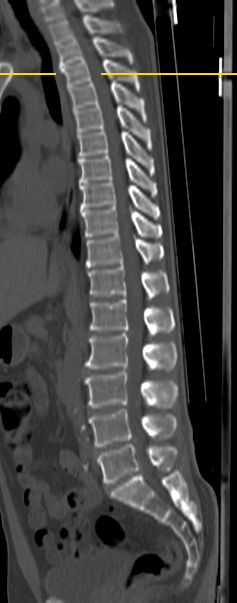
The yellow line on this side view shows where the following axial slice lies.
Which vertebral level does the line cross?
The line runs through the body of T4.
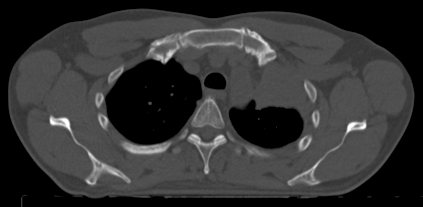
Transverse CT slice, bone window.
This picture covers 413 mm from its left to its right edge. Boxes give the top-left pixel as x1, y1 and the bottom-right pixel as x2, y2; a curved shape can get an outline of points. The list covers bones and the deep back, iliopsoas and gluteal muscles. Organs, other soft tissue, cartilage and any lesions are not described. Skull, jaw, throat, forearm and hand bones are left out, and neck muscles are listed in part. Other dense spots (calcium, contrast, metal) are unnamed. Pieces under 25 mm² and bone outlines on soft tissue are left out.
[{"structure": "T4 vertebra", "location": "x1=191 y1=97 x2=224 y2=129 and outline 189,136 205,143 223,137 225,139 225,142 211,150 207,160 207,173 203,170 205,163 199,150 188,141"}, {"structure": "left 1st rib", "location": "x1=248 y1=31 x2=275 y2=65"}, {"structure": "left 2nd rib", "location": "x1=304 y1=81 x2=315 y2=102"}, {"structure": "left 3rd rib", "location": "x1=311 y1=111 x2=318 y2=128"}, {"structure": "left 4th rib", "location": "x1=298 y1=135 x2=310 y2=151"}, {"structure": "left 5th rib", "location": "x1=244 y1=146 x2=270 y2=156 and x1=227 y1=131 x2=233 y2=140"}, {"structure": "right 1st rib", "location": "x1=147 y1=35 x2=175 y2=63"}, {"structure": "right 2nd rib", "location": "x1=108 y1=68 x2=123 y2=83"}, {"structure": "right 3rd rib", "location": "x1=96 y1=94 x2=103 y2=107"}, {"structure": "right 4th rib", "location": "x1=99 y1=114 x2=107 y2=130"}, {"structure": "right 5th rib", "location": "x1=122 y1=142 x2=172 y2=153 and x1=179 y1=129 x2=187 y2=138"}, {"structure": "sternum", "location": "x1=184 y1=28 x2=240 y2=48"}, {"structure": "left scapula", "location": "outline 362,120 366,122 365,128 350,132 342,143 319,163 314,173 319,181 317,183 288,183 290,179 311,167 329,150 338,145 349,122"}, {"structure": "right scapula", "location": "outline 50,116 66,117 76,140 99,160 121,171 129,181 105,173 94,184 88,183 85,179 92,170 88,154 65,128 52,125"}, {"structure": "left deep back muscles", "location": "x1=211 y1=148 x2=246 y2=174"}, {"structure": "right deep back muscles", "location": "x1=165 y1=148 x2=201 y2=173"}]